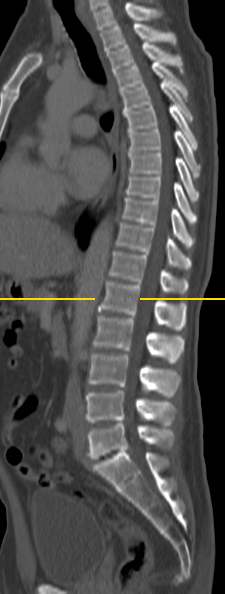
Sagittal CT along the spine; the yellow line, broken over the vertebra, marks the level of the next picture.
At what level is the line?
The line crosses the L1 vertebral body.
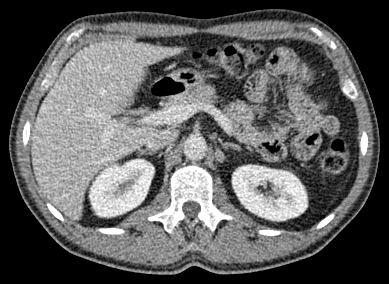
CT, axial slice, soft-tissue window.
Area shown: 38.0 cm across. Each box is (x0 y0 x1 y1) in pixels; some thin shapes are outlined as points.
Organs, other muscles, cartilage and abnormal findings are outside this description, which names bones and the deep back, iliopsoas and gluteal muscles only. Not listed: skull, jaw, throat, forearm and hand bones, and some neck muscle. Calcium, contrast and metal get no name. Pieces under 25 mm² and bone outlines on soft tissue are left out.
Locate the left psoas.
At (217 182 227 202).
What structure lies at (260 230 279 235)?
Left 12th rib.
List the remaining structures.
Left deep back muscles: (199 222 290 259)
Left 9th rib: (344 83 356 96)
L1 vertebra: (148 167 232 232)
Right 12th rib: (99 228 121 233)
Right 10th rib: (23 122 29 142)
Left 10th rib: (360 133 366 153)
Right deep back muscles: (90 225 186 261)
Right 11th rib: (46 203 62 219)
Left 11th rib: (317 214 333 227)
Right psoas: (156 187 166 204)